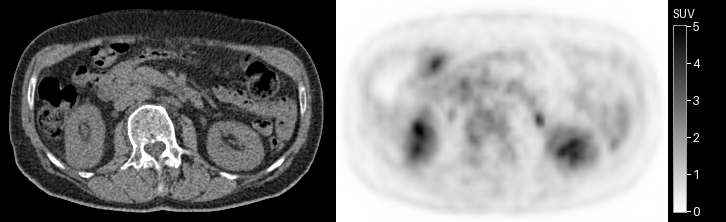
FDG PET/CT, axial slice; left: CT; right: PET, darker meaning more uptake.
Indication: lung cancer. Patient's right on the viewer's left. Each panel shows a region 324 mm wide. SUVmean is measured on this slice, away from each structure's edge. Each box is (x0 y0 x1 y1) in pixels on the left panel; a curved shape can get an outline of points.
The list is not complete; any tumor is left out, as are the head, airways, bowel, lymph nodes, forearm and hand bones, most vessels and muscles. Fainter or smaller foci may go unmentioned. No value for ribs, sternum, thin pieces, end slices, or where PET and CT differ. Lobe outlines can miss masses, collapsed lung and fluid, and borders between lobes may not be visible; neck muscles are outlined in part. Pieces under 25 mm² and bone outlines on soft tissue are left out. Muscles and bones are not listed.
Abdominal level.
Structures:
Left kidney: (206 121 264 170); mean SUV 2.7
Right kidney: (64 104 105 167); mean SUV 2.7
Aorta: (132 84 150 99)
IVC: (114 91 133 110); mean SUV 1.9
Increased uptake in or close to the left kidney lies at (224 141 240 157); SUV up to 4.6 here. On PET there is increased uptake at (78 123 88 139) and (79 144 83 151), in or next to the right kidney (brightest of these: peak above the display maximum of SUV 5).